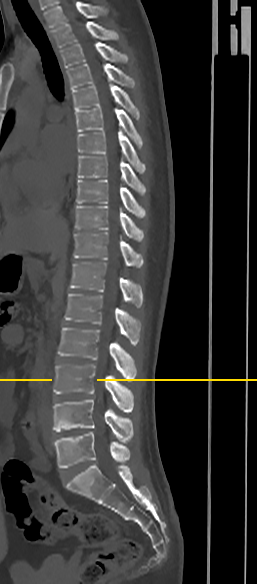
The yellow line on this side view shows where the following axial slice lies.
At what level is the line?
The slice is at L3.
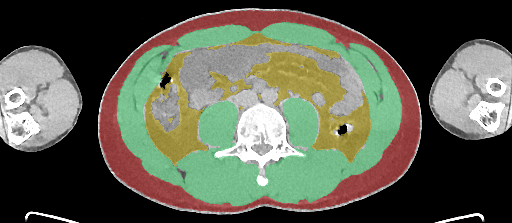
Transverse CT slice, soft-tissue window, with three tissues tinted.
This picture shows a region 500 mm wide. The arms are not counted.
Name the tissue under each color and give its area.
Yellow: visceral fat, 85 cm²
Green: skeletal muscle, 194 cm²
Red: subcutaneous fat, 110 cm²